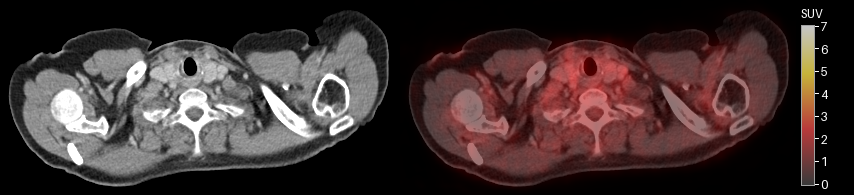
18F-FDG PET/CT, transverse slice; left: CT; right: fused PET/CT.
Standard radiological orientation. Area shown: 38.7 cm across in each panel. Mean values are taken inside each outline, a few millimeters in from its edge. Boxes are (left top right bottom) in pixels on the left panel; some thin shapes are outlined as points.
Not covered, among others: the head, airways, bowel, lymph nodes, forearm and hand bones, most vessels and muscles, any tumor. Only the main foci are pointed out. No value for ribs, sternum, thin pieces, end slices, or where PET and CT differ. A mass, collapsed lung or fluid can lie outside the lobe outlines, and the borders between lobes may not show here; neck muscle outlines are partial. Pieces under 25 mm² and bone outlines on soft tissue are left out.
Lower neck and top of the chest.
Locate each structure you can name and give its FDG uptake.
| Structure | Location | Uptake |
|---|---|---|
| left lobe of the thyroid | (204 63 215 82) | - |
| right lobe of the thyroid | (165 65 175 79) | - |
| left paraspinal muscles | (203 124 225 148) | mean SUV 1.2 |
| right paraspinal muscles | (164 126 189 150) | mean SUV 1.1 |
| left clavicle | outline 263,86 308,122 311,135 293,130 278,117 | mean SUV 0.8 |
| right clavicle | (126 61 146 86) | mean SUV 0.9 |
| left humerus | (313 73 349 119) | mean SUV 0.7 |
| right humerus | (52 89 83 124) | mean SUV 0.8 |
| left scapula | (330 114 352 134) | mean SUV 0.6 |
| right scapula | (64 114 107 134) and (67 143 82 164) | mean SUV 1.0 |
| vertebrae (parts of two levels) | (180 89 206 105) and outline 183,104 188,106 183,113 193,123 203,117 200,104 226,114 225,119 207,120 200,127 197,151 195,134 189,126 182,122 163,123 164,118 179,111 | - |
| right rib | (144 110 168 122) | - |
| left rib | (218 105 242 116) | - |